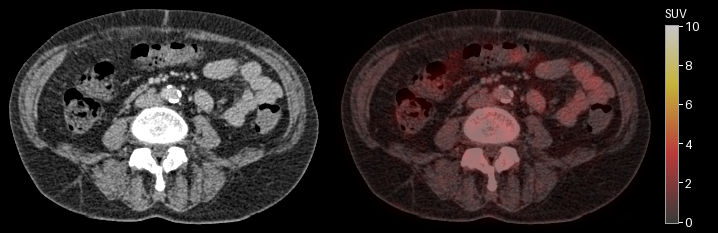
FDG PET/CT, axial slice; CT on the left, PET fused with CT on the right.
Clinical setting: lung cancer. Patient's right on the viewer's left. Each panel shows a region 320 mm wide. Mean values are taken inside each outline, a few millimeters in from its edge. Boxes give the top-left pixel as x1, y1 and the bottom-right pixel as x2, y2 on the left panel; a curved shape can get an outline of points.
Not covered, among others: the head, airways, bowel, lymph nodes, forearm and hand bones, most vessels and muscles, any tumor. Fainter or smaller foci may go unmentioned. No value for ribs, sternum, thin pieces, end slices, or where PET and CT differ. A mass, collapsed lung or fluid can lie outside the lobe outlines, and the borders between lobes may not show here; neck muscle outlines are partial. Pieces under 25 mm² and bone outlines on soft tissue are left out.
The slice passes through the abdomen.
Structures:
Aorta: x1=168 y1=88 x2=178 y2=98
Left common iliac artery: x1=171 y1=93 x2=180 y2=101
Right common iliac artery: x1=161 y1=90 x2=169 y2=97
Inferior vena cava: x1=136 y1=93 x2=160 y2=106
Left deep back muscles: x1=168 y1=164 x2=223 y2=209; SUVmean 0.6
Right deep back muscles: x1=93 y1=164 x2=152 y2=207; SUVmean 0.6
Left psoas: x1=195 y1=116 x2=217 y2=147; SUVmean 0.8
Right psoas: x1=104 y1=119 x2=127 y2=147; SUVmean 0.9
Vertebrae (parts of two levels): x1=133 y1=109 x2=187 y2=143 and x1=169 y1=147 x2=187 y2=162 and x1=129 y1=149 x2=148 y2=165 and outline 145,153 148,153 155,165 161,169 164,188 156,189 155,172 137,168 136,161 and x1=163 y1=153 x2=181 y2=171; SUVmean 1.7